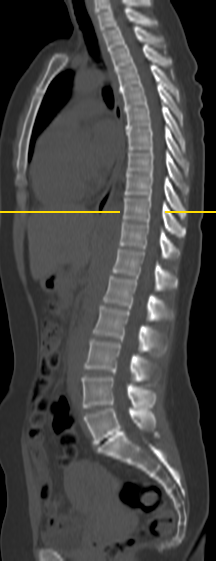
The yellow line on this side view shows where the following axial slice lies.
The line crosses the T10 vertebral body.
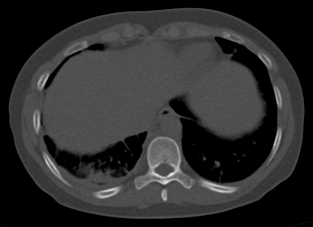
CT, axial slice, bone window.
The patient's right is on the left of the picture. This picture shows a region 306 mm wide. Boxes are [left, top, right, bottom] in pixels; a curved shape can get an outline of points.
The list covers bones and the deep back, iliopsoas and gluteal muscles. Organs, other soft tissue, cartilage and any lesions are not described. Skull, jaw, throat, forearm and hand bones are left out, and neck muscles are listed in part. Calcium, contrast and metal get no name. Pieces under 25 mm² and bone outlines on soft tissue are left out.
On this slice:
- Part of T9: [162, 188, 166, 200]
- T10 vertebra: [134, 136, 192, 189]
- Left 6th rib: [224, 33, 243, 43]
- Left 7th rib: [259, 55, 270, 67]
- Left 8th rib: [274, 87, 281, 107]
- Left 9th rib: [267, 128, 280, 164]
- Left 10th rib: [191, 176, 235, 192]
- Right 6th rib: [64, 42, 86, 55]
- Right 7th rib: [37, 73, 47, 90]
- Right 8th rib: [33, 110, 39, 134]
- Right 9th rib: [44, 153, 70, 186]
- Right 10th rib: [94, 185, 121, 197]
- Left deep back muscles: [168, 184, 213, 203]
- Right deep back muscles: [117, 184, 160, 203]